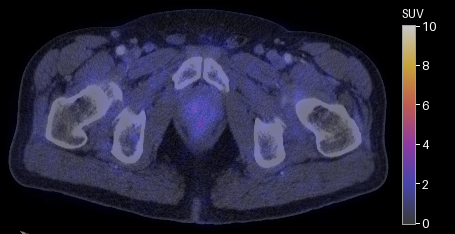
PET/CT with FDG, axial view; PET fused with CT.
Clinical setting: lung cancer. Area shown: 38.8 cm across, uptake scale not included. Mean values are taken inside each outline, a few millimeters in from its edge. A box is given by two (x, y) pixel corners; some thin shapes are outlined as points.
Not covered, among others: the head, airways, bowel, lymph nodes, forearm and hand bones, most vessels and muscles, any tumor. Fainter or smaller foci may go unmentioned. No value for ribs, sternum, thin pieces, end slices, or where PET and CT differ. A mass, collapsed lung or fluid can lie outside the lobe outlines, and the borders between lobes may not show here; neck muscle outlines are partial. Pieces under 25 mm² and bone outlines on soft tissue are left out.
Pelvis.
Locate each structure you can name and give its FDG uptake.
Structures:
Left femoral artery: (285, 54)-(289, 60)
Right femoral artery: (116, 45)-(124, 55)
Right femoral vein: (128, 51)-(135, 56)
Left gluteus maximus: (216, 154)-(369, 207); SUVmean about 0.6
Right gluteus maximus: (30, 147)-(180, 201); SUVmean about 0.6
Left iliopsoas: (292, 64)-(329, 92); SUVmean about 1.1
Right iliopsoas: (79, 53)-(114, 75); SUVmean about 0.9
Left ischium: (253, 117)-(284, 167); SUVmean about 0.9
Left pubic bone: (202, 57)-(228, 92); SUVmean about 1.1
Right ischium: (112, 111)-(144, 163); SUVmean about 0.9
Right pubic bone: (172, 56)-(201, 89); SUVmean about 1.1
Left femur: (291, 95)-(360, 156) and (281, 96)-(287, 105); SUVmean about 0.5
Right femur: (45, 79)-(123, 148); SUVmean about 0.5